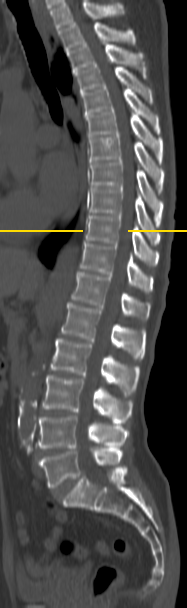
Sagittal CT along the spine; the yellow line, broken over the vertebra, marks the level of the next picture.
Level: T10.
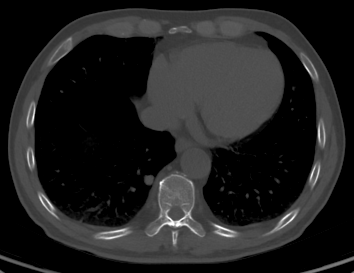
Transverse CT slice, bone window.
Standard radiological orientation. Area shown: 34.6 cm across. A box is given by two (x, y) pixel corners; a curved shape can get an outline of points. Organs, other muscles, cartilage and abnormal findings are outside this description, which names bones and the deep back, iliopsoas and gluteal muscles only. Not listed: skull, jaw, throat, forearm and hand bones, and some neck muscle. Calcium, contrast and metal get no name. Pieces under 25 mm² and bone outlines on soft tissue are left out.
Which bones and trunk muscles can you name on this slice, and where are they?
Part of T9 at (172, 230)-(177, 243). The T10 vertebra is at (145, 174)-(204, 236). Left 6th rib at (301, 55)-(318, 81). Left 7th rib at (318, 121)-(325, 148). Left 8th rib at (309, 163)-(319, 189). The left 9th rib is at (263, 210)-(297, 235). Left 10th rib: (211, 223)-(239, 236). Right 6th rib: (48, 42)-(70, 65). Right 7th rib: (27, 102)-(34, 128). Right 8th rib at (27, 148)-(33, 170). Right 9th rib: (39, 193)-(58, 219). The right 10th rib is at (95, 228)-(131, 239). The left deep back muscles are at (179, 231)-(229, 252). The right deep back muscles are at (127, 230)-(170, 249).